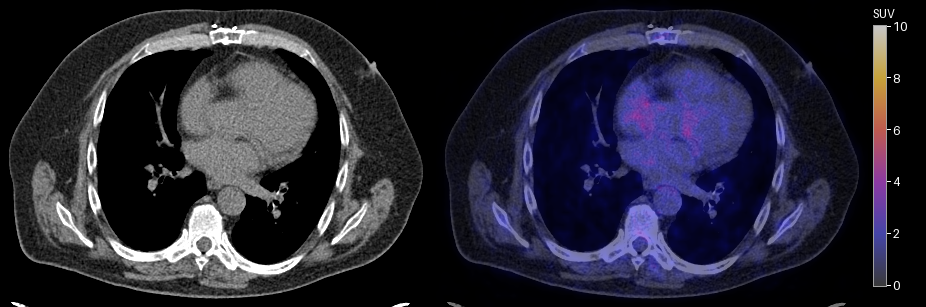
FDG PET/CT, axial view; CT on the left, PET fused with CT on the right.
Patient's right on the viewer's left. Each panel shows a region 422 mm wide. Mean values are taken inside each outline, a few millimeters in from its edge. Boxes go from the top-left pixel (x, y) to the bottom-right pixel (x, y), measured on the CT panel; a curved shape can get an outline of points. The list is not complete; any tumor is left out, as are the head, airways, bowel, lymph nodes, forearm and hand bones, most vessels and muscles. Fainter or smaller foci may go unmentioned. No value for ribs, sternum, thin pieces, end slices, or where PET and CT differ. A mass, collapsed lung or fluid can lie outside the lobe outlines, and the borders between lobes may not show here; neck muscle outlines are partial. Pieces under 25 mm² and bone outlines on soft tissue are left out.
The slice passes through the chest.
[{"structure": "left lower lobe", "location": "(232, 164) to (337, 263)", "uptake": "SUVmean about 0.8"}, {"structure": "right lower lobe", "location": "(98, 130) to (205, 251)", "uptake": "SUVmean about 0.7"}, {"structure": "right middle lobe", "location": "(101, 50) to (211, 155)", "uptake": "SUVmean about 0.7"}, {"structure": "left upper lobe", "location": "outline (279, 50) (308, 62) (325, 81) (339, 122) (339, 160) (337, 164) (318, 164) (299, 174) (272, 178) (269, 175) (291, 164) (301, 154) (320, 118) (312, 88)", "uptake": "SUVmean about 0.7"}, {"structure": "myocardium", "location": "(249, 84) to (315, 158)", "uptake": "SUVmean about 1.5"}, {"structure": "left atrium", "location": "(192, 135) to (262, 180)", "uptake": "SUVmean about 1.8"}, {"structure": "right atrium", "location": "(179, 81) to (212, 132)", "uptake": "SUVmean about 2.4"}, {"structure": "left ventricle", "location": "(243, 99) to (302, 144)", "uptake": "SUVmean about 1.7"}, {"structure": "right ventricle", "location": "(223, 62) to (288, 106)", "uptake": "SUVmean about 1.6"}, {"structure": "aorta", "location": "(209, 101) to (242, 135) and (218, 187) to (246, 215)", "uptake": "SUVmean about 2.0"}, {"structure": "left deep back muscles", "location": "(206, 261) to (245, 283)", "uptake": "SUVmean about 1.4"}, {"structure": "right deep back muscles", "location": "(161, 258) to (195, 275)", "uptake": "SUVmean about 1.1"}, {"structure": "left scapula", "location": "(333, 206) to (365, 242)"}, {"structure": "right scapula", "location": "outline (58, 203) (69, 212) (73, 224) (91, 245) (86, 244) (70, 227) (63, 223) (57, 212) (56, 206)"}, {"structure": "sternum", "location": "(209, 28) to (245, 43)"}, {"structure": "vertebrae (parts of two levels)", "location": "outline (203, 205) (212, 205) (220, 216) (222, 227) (218, 244) (234, 264) (234, 269) (227, 267) (217, 254) (207, 254) (213, 242) (206, 235) (195, 241) (200, 254) (190, 251) (175, 261) (169, 260) (173, 253) (189, 243) (190, 216) (196, 207) and (195, 258) to (208, 267)"}, {"structure": "right ribs", "location": "(132, 51) to (146, 63) and (93, 91) to (105, 126) and (87, 144) to (95, 174) and (89, 185) to (100, 214) and outline (184, 230) (187, 233) (185, 243) (162, 260) (132, 260) (119, 254) (112, 244) (114, 241) (139, 253) (162, 252) (177, 242)"}, {"structure": "left ribs", "location": "(302, 56) to (315, 64) and (340, 118) to (348, 146) and (336, 164) to (346, 192) and (318, 204) to (332, 235) and outline (224, 234) (235, 252) (253, 264) (275, 265) (298, 256) (300, 258) (282, 272) (261, 274) (247, 271) (226, 252) (221, 243)"}]